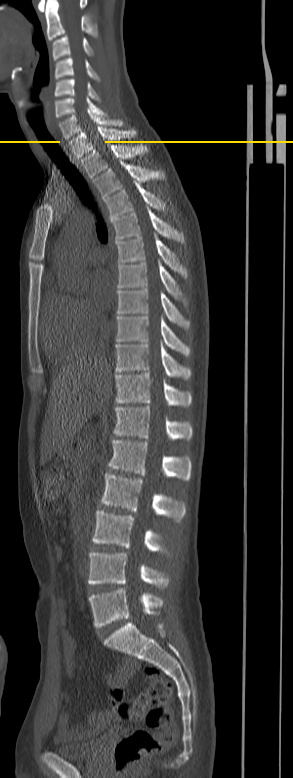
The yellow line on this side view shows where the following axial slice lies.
The line runs through the body of T1.
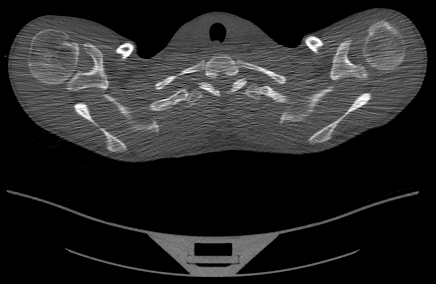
CT, axial slice, bone window.
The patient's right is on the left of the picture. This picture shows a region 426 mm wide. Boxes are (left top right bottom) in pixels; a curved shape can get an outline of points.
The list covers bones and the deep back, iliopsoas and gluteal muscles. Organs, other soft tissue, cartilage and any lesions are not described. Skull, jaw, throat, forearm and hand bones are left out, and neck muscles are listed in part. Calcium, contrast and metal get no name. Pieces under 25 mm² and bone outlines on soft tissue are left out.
On this slice:
T1 vertebra: (206 54 238 78) and (200 84 218 95) and (231 84 243 90)
Part of T2: (245 85 259 98) and (188 90 202 101) and (235 79 245 84)
Left 1st rib: (240 61 285 83)
Left 2nd rib: (257 85 289 104)
Right 1st rib: (178 62 202 76) and (154 77 173 88)
Right 2nd rib: (149 89 189 110)
Left clavicle: (305 36 323 53)
Right clavicle: (115 43 133 59)
Left humerus: (361 20 405 73)
Right humerus: (28 29 79 84)
Left scapula: (330 38 371 84) and outline 363,93 372,93 372,96 365,104 347,114 327,139 315,143 308,140 316,130 339,116 355,95 and (294 87 335 106) and (282 106 292 120)
Right scapula: (65 43 115 102) and outline 80,102 88,103 95,119 123,139 125,150 113,151 107,147 102,133 75,112 73,105 and (117 104 133 114) and (149 120 156 129)
Left deep back muscles: (229 96 256 127)
Right deep back muscles: (188 98 218 127)